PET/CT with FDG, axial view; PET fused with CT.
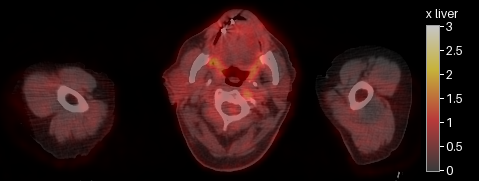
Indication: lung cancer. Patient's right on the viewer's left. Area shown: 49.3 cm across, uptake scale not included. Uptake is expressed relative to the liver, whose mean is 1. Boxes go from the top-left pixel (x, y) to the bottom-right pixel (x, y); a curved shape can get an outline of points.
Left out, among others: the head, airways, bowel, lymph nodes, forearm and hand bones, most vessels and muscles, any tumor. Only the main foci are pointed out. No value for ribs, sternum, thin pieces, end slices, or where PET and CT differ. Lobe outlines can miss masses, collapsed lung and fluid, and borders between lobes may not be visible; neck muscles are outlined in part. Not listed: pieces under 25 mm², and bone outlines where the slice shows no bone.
Level of the upper cervical spine.
The left humerus is at (349, 82) to (372, 109), mean uptake 0.5 times the liver's. The right humerus is at (57, 86) to (87, 112), mean uptake 0.3 times the liver's. Cervical vertebra at outline (218, 89) (227, 92) (235, 90) (244, 99) (251, 98) (255, 102) (253, 104) (247, 100) (249, 112) (230, 121) (225, 128) (214, 101).